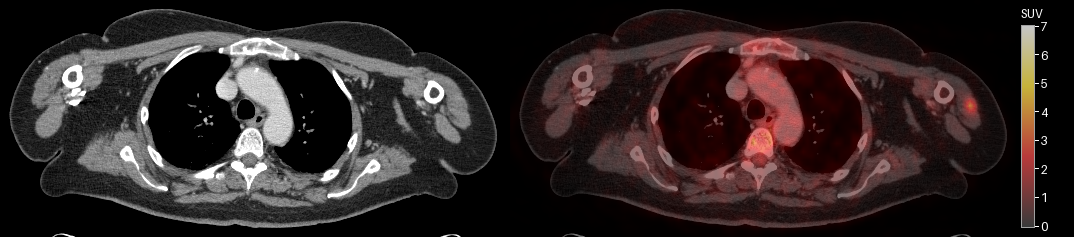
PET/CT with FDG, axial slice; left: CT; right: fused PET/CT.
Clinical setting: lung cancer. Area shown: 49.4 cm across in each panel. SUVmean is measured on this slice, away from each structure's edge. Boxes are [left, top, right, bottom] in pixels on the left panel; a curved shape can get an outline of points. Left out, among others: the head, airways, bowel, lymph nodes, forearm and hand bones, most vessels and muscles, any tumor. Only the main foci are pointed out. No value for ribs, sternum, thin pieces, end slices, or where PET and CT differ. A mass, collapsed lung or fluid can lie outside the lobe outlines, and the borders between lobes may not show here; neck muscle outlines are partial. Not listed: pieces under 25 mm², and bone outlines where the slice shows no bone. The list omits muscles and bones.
Thoracic level.
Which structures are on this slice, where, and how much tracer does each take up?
Outlined structures:
Left upper lobe: [271, 60, 351, 173]; SUVmean 0.6
Right upper lobe: [149, 54, 239, 168]; SUVmean 0.5
Aorta: [237, 68, 291, 144]; SUVmean 1.6
There is a focus of increased uptake at the level of the chest, 21 cm left of the midline (peak SUV 3.6 in this picture), at [458, 102, 463, 108].